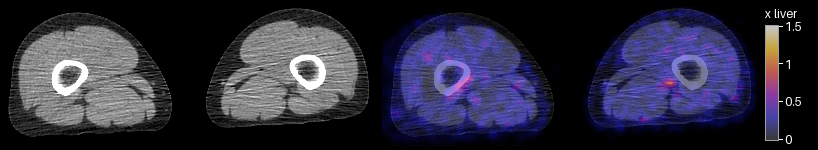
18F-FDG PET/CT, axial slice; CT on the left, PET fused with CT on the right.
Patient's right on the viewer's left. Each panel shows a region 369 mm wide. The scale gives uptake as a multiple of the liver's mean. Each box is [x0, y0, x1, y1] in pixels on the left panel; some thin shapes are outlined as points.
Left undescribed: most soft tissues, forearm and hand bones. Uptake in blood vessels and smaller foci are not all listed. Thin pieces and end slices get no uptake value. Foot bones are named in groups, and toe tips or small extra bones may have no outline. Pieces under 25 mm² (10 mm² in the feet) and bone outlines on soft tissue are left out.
Thigh level.
Left femur, [290, 54, 325, 90], about 0.1 x liver. Right femur, [51, 59, 88, 95], about 0.2 x liver.